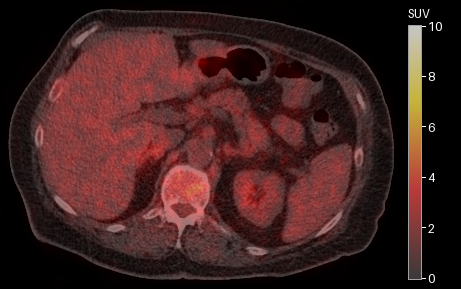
18F-FDG PET/CT, axial slice; PET fused with CT.
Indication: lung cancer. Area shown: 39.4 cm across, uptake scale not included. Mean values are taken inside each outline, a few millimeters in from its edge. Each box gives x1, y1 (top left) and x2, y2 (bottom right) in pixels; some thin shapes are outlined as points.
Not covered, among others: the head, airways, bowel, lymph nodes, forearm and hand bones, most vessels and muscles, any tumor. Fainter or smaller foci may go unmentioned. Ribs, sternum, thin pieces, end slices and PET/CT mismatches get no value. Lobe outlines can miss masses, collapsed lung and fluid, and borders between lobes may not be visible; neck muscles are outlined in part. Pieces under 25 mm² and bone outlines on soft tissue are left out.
Abdomen.
Structures:
Left adrenal gland: x1=224 y1=142 x2=252 y2=156
Right adrenal gland: x1=137 y1=148 x2=163 y2=167
Left kidney: x1=233 y1=170 x2=284 y2=227; SUVmean about 2.2, similar to the liver
Liver: x1=43 y1=33 x2=201 y2=218 and x1=190 y1=39 x2=224 y2=56; SUVmean about 2.1
Pancreas: outline 227,88 243,91 250,118 261,124 269,137 266,150 245,150 242,128 233,123 233,114 229,110 211,112 207,107 197,113 191,106 196,99 204,101 216,91; SUVmean about 2.1, similar to the liver
Spleen: x1=282 y1=144 x2=350 y2=241; SUVmean about 2.0, similar to the liver
Stomach: x1=194 y1=45 x2=269 y2=86; SUVmean about 0.9, below the liver
Aorta: x1=187 y1=141 x2=212 y2=166; SUVmean about 1.8, similar to the liver
Inferior vena cava: x1=151 y1=128 x2=184 y2=150; SUVmean about 2.0, similar to the liver
Portal and splenic vein: x1=145 y1=108 x2=186 y2=123 and x1=234 y1=127 x2=243 y2=144 and x1=213 y1=110 x2=224 y2=116 and x1=190 y1=108 x2=196 y2=115; SUVmean about 1.2, below the liver
Left deep back muscles: x1=185 y1=227 x2=243 y2=264; SUVmean about 0.8
Right deep back muscles: x1=107 y1=222 x2=173 y2=253; SUVmean about 1.0
Vertebra: x1=160 y1=165 x2=210 y2=237; SUVmean about 3.4
Right ribs: x1=50 y1=79 x2=61 y2=98 and x1=36 y1=125 x2=42 y2=146 and x1=54 y1=194 x2=75 y2=213 and x1=142 y1=208 x2=160 y2=218 and x1=107 y1=225 x2=124 y2=230
Left ribs: x1=354 y1=147 x2=363 y2=164 and x1=317 y1=210 x2=343 y2=235 and x1=248 y1=247 x2=266 y2=253